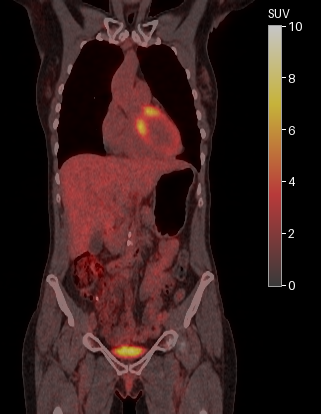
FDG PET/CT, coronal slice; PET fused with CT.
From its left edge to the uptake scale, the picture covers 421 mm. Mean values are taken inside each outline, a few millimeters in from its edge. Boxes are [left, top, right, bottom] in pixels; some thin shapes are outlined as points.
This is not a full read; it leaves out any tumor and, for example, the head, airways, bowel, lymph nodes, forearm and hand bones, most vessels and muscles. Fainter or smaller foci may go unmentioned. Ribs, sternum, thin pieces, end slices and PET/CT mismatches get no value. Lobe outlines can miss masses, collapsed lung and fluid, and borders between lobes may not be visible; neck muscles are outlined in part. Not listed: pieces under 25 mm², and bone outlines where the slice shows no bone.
The plane lies in the front part of the trunk.
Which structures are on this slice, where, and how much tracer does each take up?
[{"structure": "urinary bladder", "location": "[112, 347, 145, 359]", "uptake": "peak SUV 7.9 in this picture"}, {"structure": "gallbladder", "location": "[88, 232, 102, 254]", "uptake": "SUVmean 1.0"}, {"structure": "liver", "location": "[60, 154, 188, 258]", "uptake": "SUVmean 2.4"}, {"structure": "left lower lobe", "location": "[177, 142, 199, 169]"}, {"structure": "right lower lobe", "location": "[58, 137, 104, 166]", "uptake": "SUVmean 0.4"}, {"structure": "right middle lobe", "location": "[57, 97, 108, 147]", "uptake": "SUVmean 0.4"}, {"structure": "left upper lobe", "location": "[137, 45, 200, 145]", "uptake": "SUVmean 0.4"}, {"structure": "right upper lobe", "location": "[63, 41, 122, 100]", "uptake": "SUVmean 0.4"}, {"structure": "pancreas", "location": "[140, 208, 153, 222]", "uptake": "SUVmean 1.5"}, {"structure": "stomach", "location": "[152, 167, 193, 237]", "uptake": "SUVmean 0.3"}, {"structure": "myocardium", "location": "outline 148,107 163,112 177,127 183,144 180,153 173,156 159,156 145,145 140,134 139,120 142,119 144,109", "uptake": "SUVmean 4.3"}, {"structure": "right atrium", "location": "[101, 99, 127, 151]", "uptake": "SUVmean 1.6"}, {"structure": "left ventricle", "location": "[148, 118, 178, 153]", "uptake": "SUVmean 2.1"}, {"structure": "right ventricle", "location": "[121, 118, 156, 158]", "uptake": "SUVmean 1.9"}, {"structure": "aorta", "location": "[111, 56, 138, 113] and [128, 227, 134, 248]", "uptake": "SUVmean 1.7"}, {"structure": "left external iliac artery", "location": "[163, 311, 166, 314]"}, {"structure": "right external iliac artery", "location": "[90, 313, 94, 317]"}, {"structure": "left external iliac or femoral vein", "location": "[161, 315, 166, 327]"}, {"structure": "right external iliac or femoral vein", "location": "[91, 318, 95, 331]"}, {"structure": "main pulmonary artery", "location": "[134, 81, 150, 108]", "uptake": "SUVmean 1.8"}, {"structure": "left gluteus medius", "location": "[204, 292, 217, 334]", "uptake": "SUVmean 0.6"}, {"structure": "right gluteus medius", "location": "[37, 307, 47, 336]"}, {"structure": "left gluteus minimus", "location": "[196, 292, 209, 338]", "uptake": "SUVmean 0.6"}, {"structure": "right gluteus minimus", "location": "[49, 290, 59, 325]"}, {"structure": "left iliopsoas", "location": "outline 196,283 198,283 198,286 195,297 181,320 181,332 175,331 166,325 165,315 170,309 174,309 186,299 196,286 and [179, 348, 198, 368]", "uptake": "SUVmean 0.8"}, {"structure": "right iliopsoas", "location": "[64, 294, 91, 334] and [60, 350, 78, 368]", "uptake": "SUVmean 0.7"}, {"structure": "left hip bone", "location": "outline 168,330 176,333 173,346 164,351 162,349 154,349 139,374 130,372 130,363 134,363 144,356 154,346 157,339", "uptake": "SUVmean 1.1"}, {"structure": "left ilium", "location": "outline 204,272 210,272 213,278 203,288 197,308 189,318 188,325 184,327 184,317 196,297", "uptake": "SUVmean 1.0"}, {"structure": "right acetabulum and pubic bone", "location": "outline 86,333 92,333 116,360 127,365 127,372 117,374 117,371 107,361 102,351 93,351 85,346 83,337", "uptake": "SUVmean 1.2"}, {"structure": "right ilium", "location": "outline 49,274 55,275 57,279 63,301 72,317 73,325 68,323 67,315 60,308 56,294 46,280", "uptake": "SUVmean 1.0"}, {"structure": "left clavicle", "location": "[138, 21, 156, 38]", "uptake": "SUVmean 0.7"}, {"structure": "right clavicle", "location": "[104, 19, 122, 36]", "uptake": "SUVmean 0.8"}, {"structure": "left femur", "location": "[180, 341, 185, 347] and [198, 408, 206, 413]"}, {"structure": "right femur", "location": "[52, 407, 62, 413]"}, {"structure": "sternum", "location": "[131, 32, 144, 44] and [114, 30, 128, 42]"}, {"structure": "right ribs", "location": "[81, 41, 85, 48] and [68, 66, 72, 74] and [59, 84, 62, 95] and [56, 105, 59, 111] and [53, 120, 58, 128] and [55, 144, 58, 154] and [56, 174, 59, 183] and [57, 195, 59, 201]"}, {"structure": "left ribs", "location": "[171, 47, 175, 55] and [186, 69, 188, 80] and [192, 90, 195, 98] and [196, 111, 200, 119] and [200, 129, 204, 138] and [201, 154, 203, 164] and [196, 184, 200, 194] and [198, 199, 202, 205]"}]